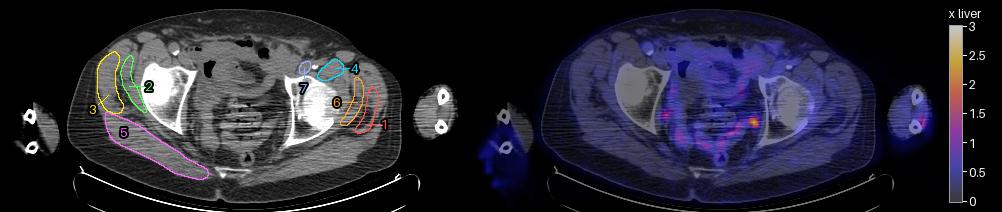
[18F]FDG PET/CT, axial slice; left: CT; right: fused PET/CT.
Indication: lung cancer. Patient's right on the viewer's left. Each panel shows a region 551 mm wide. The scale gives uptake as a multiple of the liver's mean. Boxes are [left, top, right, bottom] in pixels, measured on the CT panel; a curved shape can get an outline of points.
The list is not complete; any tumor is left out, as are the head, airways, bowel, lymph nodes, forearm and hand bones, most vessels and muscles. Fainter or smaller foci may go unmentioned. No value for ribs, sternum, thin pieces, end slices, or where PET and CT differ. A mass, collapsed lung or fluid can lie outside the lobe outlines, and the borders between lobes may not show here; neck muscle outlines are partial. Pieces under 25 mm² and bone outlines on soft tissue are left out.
Pelvis.
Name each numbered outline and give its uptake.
1: left gluteus medius
2: right gluteus minimus, mean uptake 0.3 times the liver's
3: right gluteus medius, mean uptake 0.2 times the liver's
4: left iliopsoas, mean uptake 0.3 times the liver's
5: right gluteus maximus, mean uptake 0.2 times the liver's
6: left gluteus minimus, mean uptake 0.4 times the liver's
7: left external iliac or femoral vein
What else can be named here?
Left external iliac or femoral artery: [311, 59, 325, 68]
Right external iliac or femoral artery: [169, 43, 178, 54]
Right external iliac or femoral vein: [178, 52, 191, 65]
Left gluteus maximus: outline 370,133 375,134 373,145 349,162 277,181 265,182 257,178 263,171 297,155 342,138 355,138; mean uptake 0.3 times the liver's
Right iliopsoas: [143, 38, 173, 66]; mean uptake 0.2 times the liver's
Left hip bone around the acetabulum: [284, 76, 332, 147]; mean uptake 0.2 times the liver's
Right ilium and acetabulum: [141, 63, 194, 133]; mean uptake 0.0 times the liver's
Coccyx or lowest sacrum: [214, 166, 249, 176]
Left femur: [303, 86, 339, 122]; mean uptake 0.2 times the liver's
Right femur: [161, 84, 165, 89]
There is increased uptake at [277, 119, 282, 124] (peak uptake 2.7 times the liver's mean).